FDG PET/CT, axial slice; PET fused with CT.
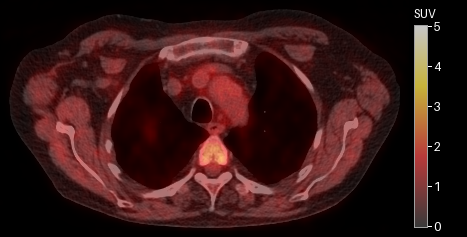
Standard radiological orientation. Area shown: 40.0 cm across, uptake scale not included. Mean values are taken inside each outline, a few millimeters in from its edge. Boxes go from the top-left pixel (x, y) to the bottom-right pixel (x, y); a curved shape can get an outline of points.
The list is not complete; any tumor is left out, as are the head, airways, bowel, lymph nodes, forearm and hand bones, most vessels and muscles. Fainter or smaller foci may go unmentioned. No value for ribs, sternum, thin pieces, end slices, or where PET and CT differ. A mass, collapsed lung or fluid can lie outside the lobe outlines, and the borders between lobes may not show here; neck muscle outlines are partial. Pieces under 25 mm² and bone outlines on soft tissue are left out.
Thoracic level.
On this slice:
Left upper lobe: (225, 55) to (314, 182); SUVmean 0.4
Right upper lobe: (112, 66) to (207, 186); SUVmean 0.4
Aorta: (211, 78) to (245, 118)
Left deep back muscles: (218, 186) to (250, 208); SUVmean 0.7
Right deep back muscles: (175, 186) to (207, 208); SUVmean 0.7
Left scapula: outline (355, 118) (357, 125) (347, 132) (343, 153) (335, 167) (326, 177) (310, 187) (306, 198) (293, 197) (304, 192) (313, 181) (331, 169) (342, 148) (344, 125)
Right scapula: outline (58, 122) (73, 128) (74, 148) (80, 159) (99, 176) (107, 189) (129, 204) (119, 205) (115, 196) (104, 189) (103, 185) (79, 162) (73, 152) (69, 136) (57, 129)
Sternum: (172, 36) to (235, 59)
Vertebrae (parts of two levels): (200, 136) to (227, 165) and outline (224, 173) (229, 173) (231, 177) (217, 191) (212, 204) (211, 194) (196, 181) (195, 176) (216, 179) and (235, 184) to (247, 192); SUVmean 2.1
Right ribs: (108, 93) to (120, 117) and (106, 141) to (111, 152) and (109, 164) to (120, 180) and outline (193, 168) (195, 170) (193, 174) (173, 194) (145, 195) (178, 182)
Left ribs: (294, 67) to (313, 91) and (314, 130) to (321, 148) and (297, 166) to (311, 182) and (235, 172) to (271, 193)